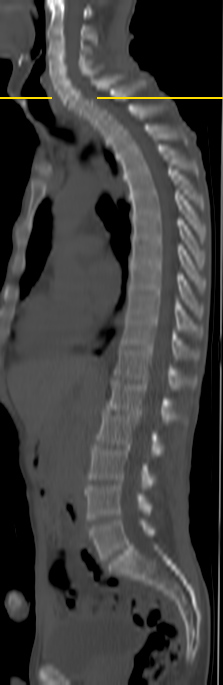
The yellow line on this side view shows where the following axial slice lies.
The line runs through the body of C7.
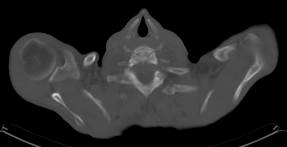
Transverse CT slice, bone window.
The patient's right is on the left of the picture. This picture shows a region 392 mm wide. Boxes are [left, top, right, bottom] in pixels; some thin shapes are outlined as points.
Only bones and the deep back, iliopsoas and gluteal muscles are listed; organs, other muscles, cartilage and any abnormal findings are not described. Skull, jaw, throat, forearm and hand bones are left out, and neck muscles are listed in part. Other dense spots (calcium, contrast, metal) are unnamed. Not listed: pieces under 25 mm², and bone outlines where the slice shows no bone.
Anatomy:
Part of C6: [133, 46, 153, 53] and [156, 45, 161, 49] and [124, 48, 130, 51]
C7: [118, 52, 157, 70] and [161, 60, 168, 62]
Part of T1: [115, 70, 165, 96]
Part of T2: [162, 86, 173, 94]
Left rib 1: [166, 67, 188, 74]
Left rib 2: [171, 84, 195, 91]
Right rib 1: [106, 76, 116, 81]
Left clavicle: [214, 46, 234, 60]
Right clavicle: [84, 53, 95, 65]
Right humerus: [22, 39, 55, 79]
Left scapula: outline 250,34 256,36 261,42 263,66 243,85 234,99 237,88 255,59 249,48 248,36 and [202, 93, 211, 110]
Right scapula: [48, 51, 79, 81] and outline 55,92 59,93 65,105 81,119 83,122 82,124 78,124 72,113 52,97 52,94 and [84, 95, 108, 117]
Left paraspinal muscles: [152, 91, 173, 115]
Right paraspinal muscles: [124, 88, 143, 112]